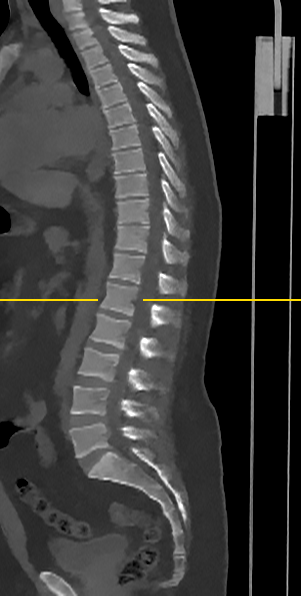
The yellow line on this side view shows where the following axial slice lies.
The line crosses the L1 vertebral body.
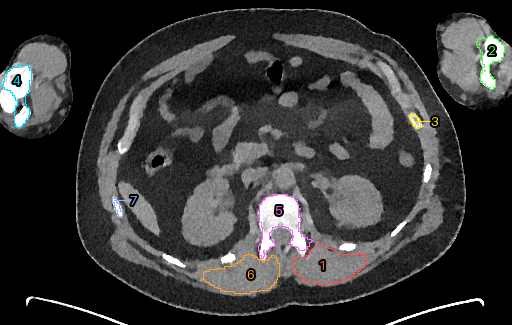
Transverse CT slice, soft-tissue window.
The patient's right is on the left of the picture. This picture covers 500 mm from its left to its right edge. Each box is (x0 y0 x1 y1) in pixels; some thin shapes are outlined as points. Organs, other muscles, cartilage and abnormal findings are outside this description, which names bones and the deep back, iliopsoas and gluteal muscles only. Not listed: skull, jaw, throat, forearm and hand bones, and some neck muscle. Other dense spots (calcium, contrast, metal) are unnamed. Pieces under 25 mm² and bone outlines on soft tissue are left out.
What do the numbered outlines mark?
1: left paraspinal muscles
2: left humerus
3: left rib 9
4: right humerus
5: L1
6: right paraspinal muscles
7: right rib 10
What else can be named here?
Left rib 10: (425 165 431 181)
Left rib 11: (391 222 405 236)
Left rib 12: (340 243 355 250)
Right rib 9: (118 142 126 153)
Right rib 11: (163 254 185 267)
Right rib 12: (221 254 234 262)
Right psoas muscle: (251 223 256 236)